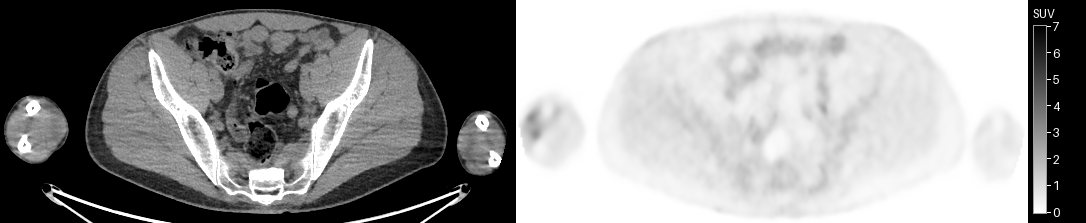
18F-FDG PET/CT, axial view; left: CT; right: PET, darker meaning more uptake.
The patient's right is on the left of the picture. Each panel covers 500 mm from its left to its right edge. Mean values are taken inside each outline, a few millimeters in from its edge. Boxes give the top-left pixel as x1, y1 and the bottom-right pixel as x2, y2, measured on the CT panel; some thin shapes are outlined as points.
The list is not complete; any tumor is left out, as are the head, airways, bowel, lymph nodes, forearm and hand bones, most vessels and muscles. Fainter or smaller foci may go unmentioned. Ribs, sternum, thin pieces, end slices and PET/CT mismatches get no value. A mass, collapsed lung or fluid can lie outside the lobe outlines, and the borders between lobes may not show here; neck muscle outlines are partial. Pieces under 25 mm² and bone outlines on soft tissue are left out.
Pelvis.
| Structure | Location | Uptake |
|---|---|---|
| left iliac artery | x1=301 y1=64 x2=308 y2=72 | - |
| right iliac artery | x1=209 y1=68 x2=217 y2=79 | - |
| left iliac vein | x1=300 y1=76 x2=314 y2=101 | - |
| right iliac vein | x1=210 y1=80 x2=222 y2=100 | - |
| left gluteus maximus | outline 405,123 413,123 418,128 417,139 407,150 354,173 322,194 312,193 326,172 350,150 386,129 | SUVmean 0.7 |
| right gluteus maximus | outline 108,126 145,138 178,155 219,189 222,197 210,196 120,157 107,140 | SUVmean 0.7 |
| left gluteus medius | x1=352 y1=50 x2=417 y2=137 | SUVmean 0.7 |
| right gluteus medius | outline 123,58 129,58 132,63 133,86 138,99 183,143 182,149 108,121 106,104 111,77 115,65 | SUVmean 0.9 |
| left gluteus minimus | x1=358 y1=46 x2=391 y2=110 | SUVmean 0.7 |
| right gluteus minimus | outline 137,52 145,57 151,89 170,114 174,126 160,119 142,98 135,72 | SUVmean 1.0 |
| left iliopsoas | x1=308 y1=32 x2=365 y2=100 | SUVmean 0.6 |
| right iliopsoas | x1=152 y1=38 x2=208 y2=108 | SUVmean 0.6 |
| left ilium | outline 368,40 372,41 369,86 350,113 337,144 315,178 313,151 317,123 326,106 352,81 | SUVmean 1.2 |
| right ilium | outline 151,50 158,56 170,85 199,113 210,131 216,158 212,177 199,165 176,119 154,92 149,63 | SUVmean 1.1 |
| sacrum | outline 314,127 313,179 303,193 286,193 265,204 244,193 230,194 218,183 217,151 227,168 227,176 238,186 249,184 251,171 271,168 282,171 286,184 293,183 304,172 302,161 311,149 | SUVmean 1.2 |